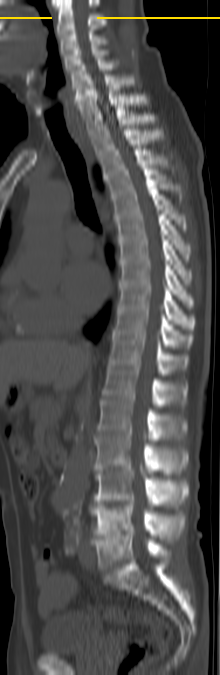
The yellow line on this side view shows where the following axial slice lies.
The line crosses the C2 vertebral body.
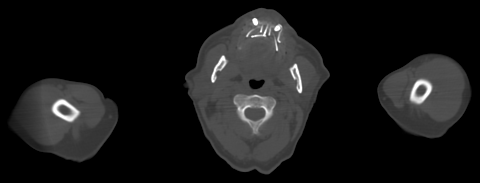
Axial CT, bone window.
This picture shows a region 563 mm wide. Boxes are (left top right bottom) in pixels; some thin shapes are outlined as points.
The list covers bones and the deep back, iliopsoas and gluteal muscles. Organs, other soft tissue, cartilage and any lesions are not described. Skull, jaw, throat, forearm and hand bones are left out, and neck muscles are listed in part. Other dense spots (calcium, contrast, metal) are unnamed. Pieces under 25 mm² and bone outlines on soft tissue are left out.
| Structure | Location |
|---|---|
| C2 vertebra | (234 95 275 134) |
| left humerus | (410 78 432 104) |
| right humerus | (51 98 79 122) |